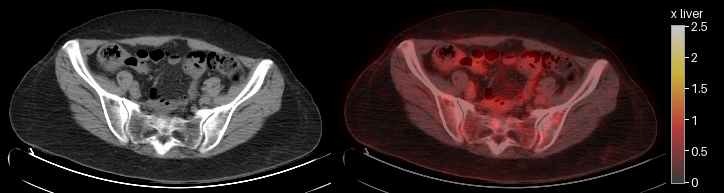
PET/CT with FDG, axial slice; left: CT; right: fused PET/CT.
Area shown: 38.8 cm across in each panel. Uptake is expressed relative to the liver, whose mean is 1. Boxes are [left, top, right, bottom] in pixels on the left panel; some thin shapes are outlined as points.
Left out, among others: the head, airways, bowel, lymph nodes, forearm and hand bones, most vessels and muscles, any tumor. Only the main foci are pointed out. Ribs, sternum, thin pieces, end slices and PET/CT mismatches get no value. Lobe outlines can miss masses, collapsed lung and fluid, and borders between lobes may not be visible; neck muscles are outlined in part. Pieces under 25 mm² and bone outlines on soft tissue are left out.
Pelvic level.
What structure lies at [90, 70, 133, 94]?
Right iliopsoas muscle, about 0.4 x liver.
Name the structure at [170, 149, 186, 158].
Left paraspinal muscles.
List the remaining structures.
Left gluteus minimus: outline 268,74 266,90 249,104 238,109 238,106 262,85
Right paraspinal muscles: [135, 144, 155, 155]
Left iliopsoas muscle: [203, 78, 246, 104]; about 0.4 x liver
Left gluteus medius: outline 275,76 282,82 277,107 227,131 232,119 260,97; about 0.3 x liver
Sacrum: [124, 101, 209, 154]; about 0.5 x liver
Right gluteus medius: outline 58,65 64,67 78,85 97,102 103,114 102,118 63,91 56,75; about 0.4 x liver
Right gluteus minimus: outline 65,57 74,70 90,86 93,93 73,77 66,66
Left iliac bone: outline 264,60 271,61 271,64 257,90 233,110 218,142 209,149 202,149 205,139 203,125 210,116 209,111 233,101 249,84; about 0.6 x liver
Right gluteus maximus: outline 70,104 75,104 89,113 119,144 103,139 76,121 70,112; about 0.3 x liver
Right iliac vein: [129, 86, 137, 94]
Right iliac artery: [133, 81, 137, 85]
Right iliac bone: outline 70,40 77,42 82,63 92,78 104,90 122,99 127,114 123,125 125,137 122,140 110,129 100,96 79,74 69,55 62,49; about 0.6 x liver
Left iliac vein: [200, 95, 210, 103]
Left gluteus maximus: outline 255,122 260,122 261,126 252,136 226,150 210,154 228,136; about 0.2 x liver